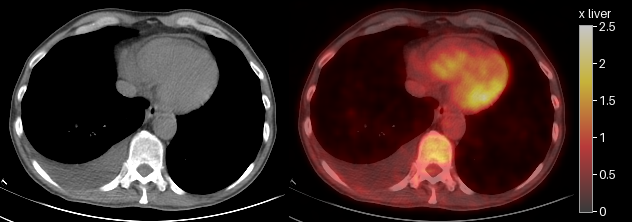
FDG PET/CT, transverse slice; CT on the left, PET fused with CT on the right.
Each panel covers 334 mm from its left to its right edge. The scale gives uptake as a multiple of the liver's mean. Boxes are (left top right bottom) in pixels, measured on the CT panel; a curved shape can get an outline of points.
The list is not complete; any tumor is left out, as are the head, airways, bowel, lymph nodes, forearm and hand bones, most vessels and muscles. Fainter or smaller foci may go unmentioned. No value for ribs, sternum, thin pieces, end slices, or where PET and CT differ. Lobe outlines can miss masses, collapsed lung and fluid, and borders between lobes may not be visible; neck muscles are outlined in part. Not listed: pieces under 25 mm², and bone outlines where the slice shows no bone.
The slice passes through the chest.
| Structure | Location | Uptake |
|---|---|---|
| left lower lobe | (166 82 264 193) | mean uptake 0.2 times the liver's |
| right lower lobe | (22 47 147 163) | mean uptake 0.2 times the liver's |
| right middle lobe | (46 26 133 58) | mean uptake 0.2 times the liver's |
| left upper lobe | (207 36 259 92) | mean uptake 0.2 times the liver's |
| myocardium | (160 54 221 110) | mean uptake 1.2 times the liver's |
| right atrium | (133 74 140 80) | - |
| left ventricle | (180 60 214 97) | mean uptake 1.3 times the liver's |
| right ventricle | (139 41 204 84) | mean uptake 1.1 times the liver's |
| aorta | (152 112 177 139) | mean uptake 0.8 times the liver's |
| inferior vena cava | (116 80 136 97) | mean uptake 0.7 times the liver's |
| left deep back muscles | (148 187 188 204) | mean uptake 0.4 times the liver's |
| right deep back muscles | (103 186 139 201) | mean uptake 0.5 times the liver's |
| vertebrae (parts of two levels) | (122 132 165 190) and (140 191 146 203) | mean uptake 1.4 times the liver's |
| right ribs | (30 54 43 67) and (18 86 25 100) and (16 118 21 135) and (33 161 56 185) and (100 165 125 190) | - |
| left ribs | (250 62 262 78) and (262 95 269 109) and (263 123 268 141) and (228 163 253 189) and (165 175 184 194) | - |